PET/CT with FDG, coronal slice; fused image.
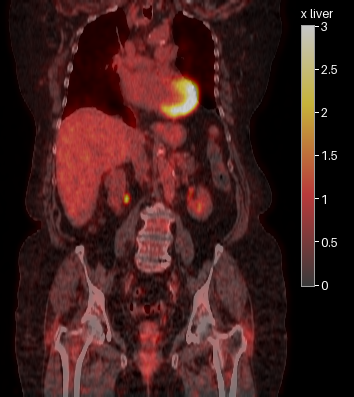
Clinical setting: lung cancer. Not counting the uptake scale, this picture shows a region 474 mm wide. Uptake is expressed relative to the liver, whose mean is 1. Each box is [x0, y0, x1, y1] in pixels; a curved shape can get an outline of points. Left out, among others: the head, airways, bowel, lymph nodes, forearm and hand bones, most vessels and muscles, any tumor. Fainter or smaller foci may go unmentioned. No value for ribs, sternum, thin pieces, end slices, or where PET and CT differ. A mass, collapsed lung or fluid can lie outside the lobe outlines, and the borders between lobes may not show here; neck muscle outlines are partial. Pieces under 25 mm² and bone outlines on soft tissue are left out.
The plane lies in the middle of the trunk.
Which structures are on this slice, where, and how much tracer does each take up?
Left kidney at [187, 184, 212, 221]. Right kidney: [115, 206, 121, 212]. Liver [56, 106, 130, 227] and [137, 134, 143, 143]: mean uptake on this slice 1.0 times the whole liver's mean. Right lower lobe, [62, 72, 134, 124], mean uptake 0.3 times the liver's. Right middle lobe, [72, 56, 118, 93], mean uptake 0.4 times the liver's. The left upper lobe is at [173, 13, 215, 108], mean uptake 0.3 times the liver's. Right upper lobe, [75, 9, 128, 58], mean uptake 0.3 times the liver's. Pancreas at [178, 156, 196, 174]. Spleen: [209, 125, 218, 137]. The stomach is at [155, 122, 186, 146], mean uptake 0.9 times the liver's. Myocardium outline 170,81 189,81 192,84 197,100 193,112 189,112 188,115 182,115 181,118 161,118 158,115 158,113 179,113 180,109 184,109 188,105 188,91 181,87 180,83 172,83 170,87: peak above 3 times the liver's mean, the top of the scale. Left atrium [124, 72, 166, 108]: mean uptake 0.8 times the liver's. The left ventricle is at [158, 84, 188, 112], mean uptake 1.6 times the liver's. The aorta is at [155, 150, 174, 199] and [148, 28, 168, 43], mean uptake 0.8 times the liver's. Left iliac vein at [173, 275, 175, 280]. The inferior vena cava is at [127, 131, 148, 177], mean uptake 0.7 times the liver's. Pulmonary artery, [124, 56, 151, 68] and [155, 47, 168, 62], mean uptake 0.7 times the liver's. The left gluteus medius is at [216, 253, 245, 321], mean uptake 0.3 times the liver's. The right gluteus medius is at [50, 253, 77, 333], mean uptake 0.4 times the liver's. The left gluteus minimus is at [209, 288, 224, 324]. Right gluteus minimus: outline 81,281 85,284 88,294 85,312 75,324 69,324 68,327 64,327 64,322 69,322 77,312. Left psoas, [175, 219, 192, 265], mean uptake 0.3 times the liver's. The left iliopsoas is at [188, 263, 208, 293], mean uptake 0.3 times the liver's. Right psoas [116, 206, 138, 255]: mean uptake 0.3 times the liver's. Right iliopsoas, [90, 266, 112, 293], mean uptake 0.3 times the liver's. Left ilium and acetabulum outline 217,244 222,247 222,252 219,262 216,263 211,272 207,291 211,318 214,319 214,324 205,324 204,327 198,328 199,343 187,343 186,334 193,312 193,300 197,291 204,287 209,277 210,266 214,262: mean uptake 0.4 times the liver's. Left inferior pubic (ischiopubic) ramus at [170, 353, 177, 368]. Right ilium and acetabulum outline 75,247 83,247 83,258 90,280 104,297 104,312 110,331 110,340 106,340 106,331 102,330 98,324 93,324 92,321 91,324 89,321 84,321 83,316 89,302 89,288 83,266 75,252: mean uptake 0.5 times the liver's. The right inferior pubic (ischiopubic) ramus is at [121, 353, 126, 368]. Right acetabulum at [102, 334, 104, 340]. Sacrum, [136, 259, 167, 271], mean uptake 0.6 times the liver's. Left clavicle at [186, 0, 189, 2]. The left femur is at [196, 322, 245, 396], mean uptake 0.4 times the liver's. Right femur [54, 319, 102, 396]: mean uptake 0.5 times the liver's. The vertebrae (parts of three levels) are at [150, 203, 169, 212] and [139, 216, 171, 237] and [136, 238, 169, 255], mean uptake 0.7 times the liver's. The right ribs are at [107, 3, 116, 12] and [88, 16, 95, 21] and [77, 28, 82, 37] and [72, 47, 77, 52] and [67, 63, 72, 71] and [64, 78, 68, 87] and [62, 97, 66, 105] and [56, 119, 60, 127] and [53, 144, 55, 152] and [52, 178, 55, 183]. The left ribs are at [183, 9, 192, 18] and [204, 22, 209, 27] and [212, 31, 216, 43] and [214, 47, 218, 55] and [215, 59, 218, 71] and [215, 72, 218, 83] and [214, 88, 217, 96] and [219, 106, 223, 115] and [226, 134, 230, 140] and [228, 159, 232, 171].
There is increased uptake at [125, 197, 128, 199] (peak uptake 2.5 times the liver's mean).